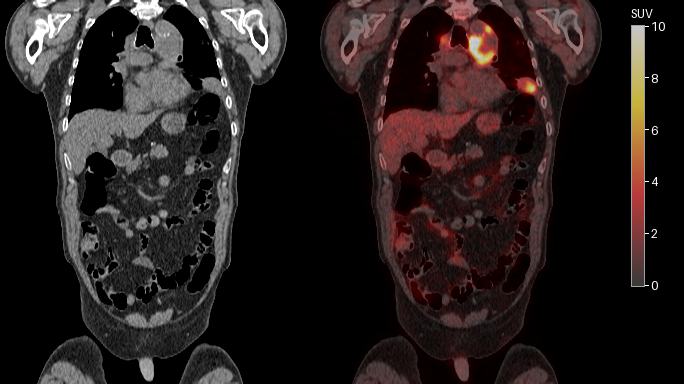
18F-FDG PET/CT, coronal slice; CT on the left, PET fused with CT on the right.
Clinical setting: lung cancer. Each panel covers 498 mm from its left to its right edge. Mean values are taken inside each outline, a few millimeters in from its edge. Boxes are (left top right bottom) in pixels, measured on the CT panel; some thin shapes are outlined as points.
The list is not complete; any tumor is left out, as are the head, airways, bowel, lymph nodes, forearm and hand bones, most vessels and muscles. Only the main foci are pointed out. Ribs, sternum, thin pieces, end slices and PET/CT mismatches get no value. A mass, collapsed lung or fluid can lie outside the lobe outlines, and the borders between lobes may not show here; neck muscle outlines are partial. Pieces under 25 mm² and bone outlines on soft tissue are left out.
The plane lies in the middle of the trunk.
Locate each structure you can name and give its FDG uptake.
Gallbladder: (89 146 93 149). Liver, (65 109 158 173), mean SUV 2.0. Lower lobe of the right lung at outline 89,103 104,103 105,105 118,108 116,110 86,108 85,110 75,111 68,119 70,111 82,105 88,105. The middle lobe of the right lung is at (70 67 121 110), mean SUV 0.4, well below the liver. The upper lobe of the left lung is at (164 6 220 89), mean SUV 0.8, below the liver. Upper lobe of the right lung (74 7 136 81): mean SUV 0.4, well below the liver. Pancreas (126 155 140 171) and (150 146 167 156): mean SUV 1.3, below the liver. Stomach with its contents (161 114 185 134): mean SUV 1.8, similar to the liver. Heart muscle (159 75 188 106): mean SUV 1.0, below the liver. The left atrium is at (135 67 169 100), mean SUV 1.4, below the liver. The right atrium is at (125 84 147 110), mean SUV 1.2, below the liver. Left ventricle, (161 81 177 100), mean SUV 1.1, below the liver. The aorta is at (155 21 179 42), mean SUV 1.3 outside the focus, below the liver. IVC at (127 105 136 115). Portal or splenic vein at (143 163 148 166) and (117 133 119 136). The pulmonary artery is at (124 52 151 65) and (161 51 171 57), mean SUV 1.3, below the liver. Left humerus (243 7 267 53): mean SUV 0.5. The right humerus is at (26 19 47 65), mean SUV 0.7. The left scapula is at (221 7 244 33), mean SUV 0.8. Right scapula, (47 13 69 38) and (36 0 54 6) and (74 7 78 10), mean SUV 0.8. Vertebrae (parts of two levels): (133 0 158 10) and (138 11 155 20). Right ribs at (112 0 118 3) and (131 7 135 14) and (86 19 94 27) and (77 39 81 50) and (73 58 77 66) and (68 77 73 83) and (65 96 69 104) and (63 118 67 130) and (64 154 69 168). The left ribs are at (176 0 185 5) and (158 7 161 12) and (198 17 207 27) and (213 39 217 50) and (216 58 221 66) and (221 77 226 85) and (227 96 230 108) and (231 122 235 134) and (223 157 230 171).
A focus of increased uptake lies in the chest, left of the midline, next to the aorta and the upper lobe of the left lung, at (152 34 180 66); peak above the display maximum of SUV 10. Focal uptake in the chest, left of the midline, next to the upper lobe of the left lung and a left rib, at (202 79 221 93): SUV up to 9.3 here. A focus of increased uptake lies in the aorta, at (169 24 176 33); SUV up to 8.4 here. Focal uptake in the chest, right of the midline, next to the upper lobe of the right lung, at (123 34 134 50): SUV up to 5.0 here.